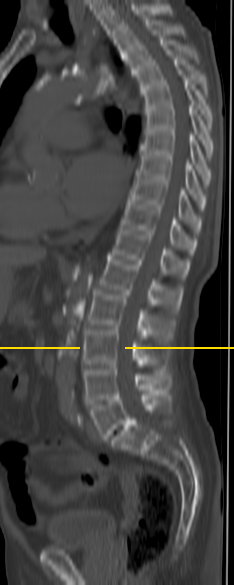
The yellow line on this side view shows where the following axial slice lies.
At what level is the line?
The line crosses the L3 vertebral body.
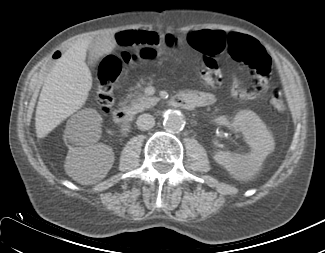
Axial CT, soft-tissue window.
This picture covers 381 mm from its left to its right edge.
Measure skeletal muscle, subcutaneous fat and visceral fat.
Skeletal muscle: 138 cm², mean density 2 HU
Subcutaneous fat: 176 cm²
Visceral fat: 189 cm², mean density -88 HU